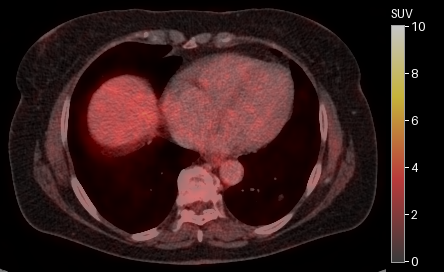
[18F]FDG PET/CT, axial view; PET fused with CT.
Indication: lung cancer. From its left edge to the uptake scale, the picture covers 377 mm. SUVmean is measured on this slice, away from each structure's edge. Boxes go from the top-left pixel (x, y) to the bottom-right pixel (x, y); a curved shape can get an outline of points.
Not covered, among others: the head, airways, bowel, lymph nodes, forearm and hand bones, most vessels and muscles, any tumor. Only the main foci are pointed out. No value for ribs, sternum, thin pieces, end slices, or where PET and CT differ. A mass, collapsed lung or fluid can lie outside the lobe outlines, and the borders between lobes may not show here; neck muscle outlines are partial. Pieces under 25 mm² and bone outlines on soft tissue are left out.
Lower chest and upper abdomen.
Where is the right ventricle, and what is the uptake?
At (184, 53) to (263, 109); SUVmean about 1.7.
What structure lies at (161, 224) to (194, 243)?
Right deep back muscles, SUVmean about 1.1.
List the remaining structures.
Right ribs: (61, 102) to (68, 144) and outline (73, 179) (80, 183) (81, 189) (97, 211) (100, 221) (81, 203) (73, 189) and (177, 199) to (181, 210) and (133, 228) to (158, 239)
Vertebrae (parts of two levels): (178, 170) to (215, 204) and (172, 211) to (215, 230) and (198, 230) to (201, 241)
Left lower lobe: (226, 113) to (318, 224); SUVmean about 0.7
Left ribs: (319, 107) to (326, 141) and (306, 165) to (320, 196) and (216, 196) to (224, 215) and (255, 214) to (291, 233)
Right lower lobe: (69, 100) to (197, 232); SUVmean about 0.7
Left ventricle: (222, 71) to (286, 141); SUVmean about 1.9
Left upper lobe: (290, 62) to (318, 115)
Right middle lobe: (72, 43) to (178, 102); SUVmean about 0.4
Right atrium: (161, 77) to (212, 144); SUVmean about 1.9
Myocardium: outline (262, 63) (277, 63) (289, 71) (294, 82) (294, 99) (280, 132) (261, 146) (246, 147) (242, 142) (265, 133) (283, 109) (287, 95) (286, 77) (277, 70) (264, 70) (251, 80) (237, 104) (221, 119) (216, 115) (216, 107) (239, 77); SUVmean about 1.7
Left deep back muscles: (206, 224) to (241, 241); SUVmean about 1.3
Liver: (90, 77) to (157, 144); SUVmean about 3.0
Left atrium: (201, 125) to (241, 152); SUVmean about 2.0
Aorta: (219, 160) to (243, 184); SUVmean about 2.1
Sternum: (186, 41) to (194, 47)
Inferior vena cava: (175, 139) to (194, 147)